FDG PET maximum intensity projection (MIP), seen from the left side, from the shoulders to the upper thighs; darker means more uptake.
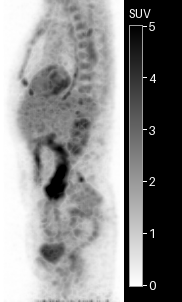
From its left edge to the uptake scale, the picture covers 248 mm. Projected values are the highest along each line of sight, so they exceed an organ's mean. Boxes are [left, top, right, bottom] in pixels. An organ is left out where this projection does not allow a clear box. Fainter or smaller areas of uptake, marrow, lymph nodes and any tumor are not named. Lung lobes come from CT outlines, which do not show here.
Visible uptake, head to foot:
- Urinary bladder: [37, 241, 66, 264]; peak SUV 4.1 in this picture
- Kidney region: [58, 110, 95, 168]; peak SUV 4.5 in this picture
Focal uptake at the level of the chest, at [86, 28, 93, 36]: peak SUV 3.4 in this picture. There is a focus of increased uptake at the level of the chest (peak SUV 3.3 in this picture), at [86, 41, 96, 60].
There is also increased uptake at [44, 145, 68, 200] on this projection (peak over SUV 5, where the scale ends).